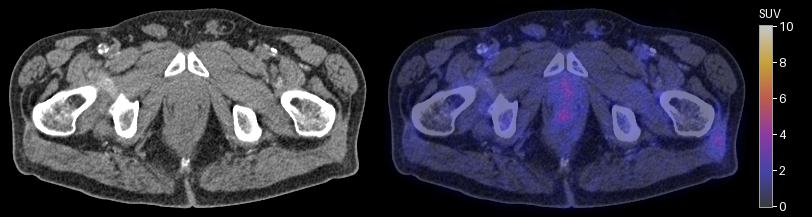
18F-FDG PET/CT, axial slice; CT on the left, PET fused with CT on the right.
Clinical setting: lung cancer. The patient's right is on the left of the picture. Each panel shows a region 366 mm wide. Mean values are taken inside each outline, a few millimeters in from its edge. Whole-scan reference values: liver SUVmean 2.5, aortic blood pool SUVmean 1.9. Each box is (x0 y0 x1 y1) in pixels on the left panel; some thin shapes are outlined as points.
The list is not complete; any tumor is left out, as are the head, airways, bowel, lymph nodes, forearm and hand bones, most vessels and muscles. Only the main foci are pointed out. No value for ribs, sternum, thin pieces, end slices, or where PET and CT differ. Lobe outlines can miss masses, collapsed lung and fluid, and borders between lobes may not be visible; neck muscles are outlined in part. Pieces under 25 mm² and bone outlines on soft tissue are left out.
Pelvic level.
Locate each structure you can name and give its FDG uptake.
Right femoral artery at (98 45 106 51). Left gluteus maximus (201 140 342 190): SUVmean 0.9. Right gluteus maximus (27 137 169 191): SUVmean 0.8. The left iliopsoas is at (280 59 303 85), SUVmean 1.0. Right iliopsoas, (67 54 94 81), SUVmean 1.0. Left ischium, (233 105 260 141), SUVmean 1.5. Left pubic body, (187 52 208 78), SUVmean 1.6. Right ischium (110 99 137 138): SUVmean 1.7. Right pubic body, (166 52 185 76), SUVmean 1.4. Left femur (280 90 335 136): SUVmean 1.0. The right femur is at (33 82 99 135) and (103 76 111 82), SUVmean 1.0.